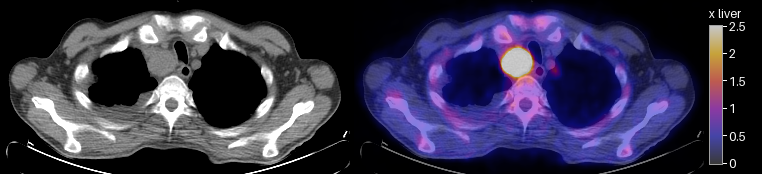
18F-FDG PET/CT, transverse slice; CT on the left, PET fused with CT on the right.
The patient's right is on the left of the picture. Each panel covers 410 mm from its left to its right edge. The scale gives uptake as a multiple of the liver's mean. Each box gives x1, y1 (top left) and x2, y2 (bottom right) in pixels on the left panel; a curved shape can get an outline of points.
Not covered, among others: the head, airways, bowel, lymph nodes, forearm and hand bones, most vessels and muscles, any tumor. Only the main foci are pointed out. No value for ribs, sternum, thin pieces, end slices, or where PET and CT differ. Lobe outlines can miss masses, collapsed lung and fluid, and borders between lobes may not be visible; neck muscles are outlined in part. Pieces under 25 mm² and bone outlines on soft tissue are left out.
The slice passes through the chest.
Anatomy and uptake:
Left upper lobe: x1=189 y1=45 x2=264 y2=126; mean uptake 0.3 times the liver's
Right upper lobe: x1=90 y1=49 x2=156 y2=106; mean uptake 0.3 times the liver's
Left deep back muscles: x1=175 y1=116 x2=199 y2=138; mean uptake 0.6 times the liver's
Right deep back muscles: x1=140 y1=114 x2=166 y2=137; mean uptake 0.6 times the liver's
Left clavicle: x1=194 y1=26 x2=206 y2=41
Right clavicle: x1=138 y1=24 x2=157 y2=42; mean uptake 1.1 times the liver's
Left scapula: outline 306,101 313,102 312,108 299,115 279,135 274,155 264,155 267,139 263,137 249,139 245,144 230,145 256,133 270,133 290,117 296,103; mean uptake 0.7 times the liver's
Right scapula: outline 35,96 50,99 56,112 64,119 96,127 111,136 90,128 80,128 73,133 80,148 77,151 66,149 66,132 46,110 35,105 32,99; mean uptake 0.8 times the liver's
Sternum: x1=180 y1=16 x2=203 y2=31 and x1=155 y1=15 x2=169 y2=28
Vertebrae (parts of two levels): x1=159 y1=76 x2=187 y2=94 and outline 170,94 181,96 195,114 191,116 181,113 170,128 169,122 160,112 148,112 150,107 159,102 162,95
Right ribs: x1=106 y1=40 x2=127 y2=52 and x1=76 y1=66 x2=87 y2=79 and x1=145 y1=91 x2=158 y2=105 and x1=77 y1=93 x2=89 y2=107
Left ribs: x1=220 y1=36 x2=237 y2=50 and x1=261 y1=68 x2=271 y2=83 and x1=186 y1=95 x2=195 y2=107 and x1=257 y1=99 x2=271 y2=116 and x1=216 y1=129 x2=237 y2=135
A focus of increased uptake lies in the chest, near the midline, next to the right upper lobe and the spine, at x1=146 y1=45 x2=179 y2=80; peak over 2.5 x liver, where the scale ends.